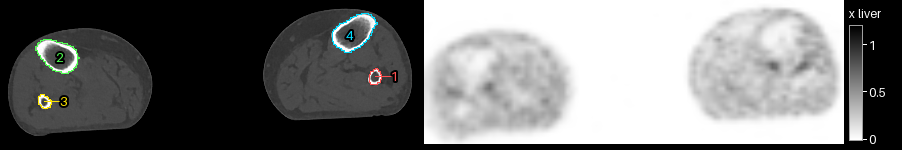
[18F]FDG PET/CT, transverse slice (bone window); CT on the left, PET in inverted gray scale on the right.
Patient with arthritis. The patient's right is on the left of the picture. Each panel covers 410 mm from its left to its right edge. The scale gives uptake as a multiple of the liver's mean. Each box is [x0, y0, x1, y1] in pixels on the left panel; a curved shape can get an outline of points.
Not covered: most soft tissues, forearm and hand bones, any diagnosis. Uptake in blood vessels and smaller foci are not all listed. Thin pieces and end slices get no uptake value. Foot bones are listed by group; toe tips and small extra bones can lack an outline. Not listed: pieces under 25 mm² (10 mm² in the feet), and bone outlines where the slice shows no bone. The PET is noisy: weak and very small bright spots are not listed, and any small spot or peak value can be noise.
The slice passes through the lower legs.
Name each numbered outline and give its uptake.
1: left fibula
2: right tibia, about 0.2 x liver
3: right fibula
4: left tibia, about 0.1 x liver